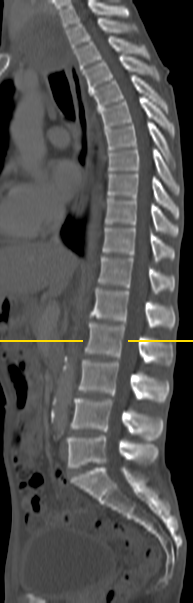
Sagittal CT along the spine; the yellow line, broken over the vertebra, marks the level of the next picture.
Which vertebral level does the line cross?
The slice is at L2.
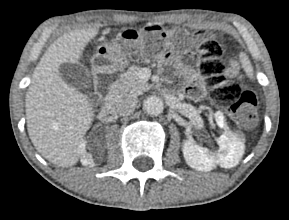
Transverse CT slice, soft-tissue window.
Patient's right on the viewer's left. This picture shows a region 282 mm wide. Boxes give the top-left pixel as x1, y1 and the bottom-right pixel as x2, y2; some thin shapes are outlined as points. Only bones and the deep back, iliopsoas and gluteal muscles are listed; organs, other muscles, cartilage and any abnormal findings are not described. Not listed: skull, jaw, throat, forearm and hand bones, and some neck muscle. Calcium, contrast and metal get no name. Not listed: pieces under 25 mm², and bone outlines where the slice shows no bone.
| Structure | Location |
|---|---|
| L2 vertebra | outline 139,121 161,125 164,132 159,158 161,168 174,175 146,177 142,194 138,177 125,181 114,175 97,177 100,173 122,168 125,163 123,132 128,125 |
| left 10th rib | x1=257 y1=73 x2=267 y2=84 |
| left 11th rib | x1=265 y1=116 x2=270 y2=129 |
| right 10th rib | x1=20 y1=78 x2=28 y2=86 |
| right 11th rib | x1=18 y1=118 x2=24 y2=129 |
| right 12th rib | x1=35 y1=155 x2=45 y2=163 |
| left deep back muscles | x1=146 y1=178 x2=224 y2=206 |
| right deep back muscles | x1=66 y1=175 x2=138 y2=205 |
| left psoas | x1=166 y1=127 x2=178 y2=165 |
| right psoas | x1=106 y1=130 x2=119 y2=165 |